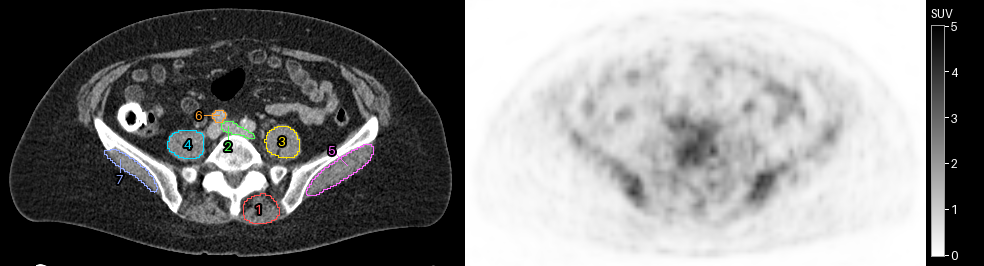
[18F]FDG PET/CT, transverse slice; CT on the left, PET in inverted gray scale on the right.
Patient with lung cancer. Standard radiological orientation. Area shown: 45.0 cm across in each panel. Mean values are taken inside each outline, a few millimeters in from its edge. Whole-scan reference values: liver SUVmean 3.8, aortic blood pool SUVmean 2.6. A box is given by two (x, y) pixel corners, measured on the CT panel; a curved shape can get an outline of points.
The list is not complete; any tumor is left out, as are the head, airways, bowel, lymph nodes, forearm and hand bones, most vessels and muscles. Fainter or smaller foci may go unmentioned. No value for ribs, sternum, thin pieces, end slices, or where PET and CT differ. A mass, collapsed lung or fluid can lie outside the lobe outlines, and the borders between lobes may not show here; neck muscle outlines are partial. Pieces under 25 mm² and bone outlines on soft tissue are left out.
Level of the iliac crests.
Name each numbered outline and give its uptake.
1: left deep back muscles, SUVmean 1.0
2: left iliac vein
3: left psoas, SUVmean 1.5
4: right psoas, SUVmean 1.3
5: left gluteus medius, SUVmean 1.0
6: right iliac artery
7: right gluteus medius, SUVmean 1.0
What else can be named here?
Left iliac artery: (241, 118)-(256, 131)
Right iliac vein: (206, 123)-(220, 138)
Right deep back muscles: (184, 189)-(228, 223); SUVmean 1.1
Left hip bone: outline (371, 116) (377, 119) (374, 138) (318, 169) (306, 184) (296, 208) (287, 214) (281, 200) (291, 185) (294, 170) (339, 149); SUVmean 2.5
Right hip bone: outline (94, 118) (102, 119) (127, 144) (173, 173) (180, 195) (176, 212) (164, 202) (157, 179) (145, 166) (116, 146) (109, 149) (104, 146); SUVmean 2.4
Sacrum: (269, 166)-(286, 183) and (181, 167)-(196, 182)
Vertebra: (209, 136)-(260, 169) and outline (217, 178) (222, 179) (231, 190) (239, 189) (247, 178) (253, 178) (259, 184) (259, 189) (243, 195) (239, 200) (239, 211) (234, 214) (229, 195) (209, 189); SUVmean 3.0